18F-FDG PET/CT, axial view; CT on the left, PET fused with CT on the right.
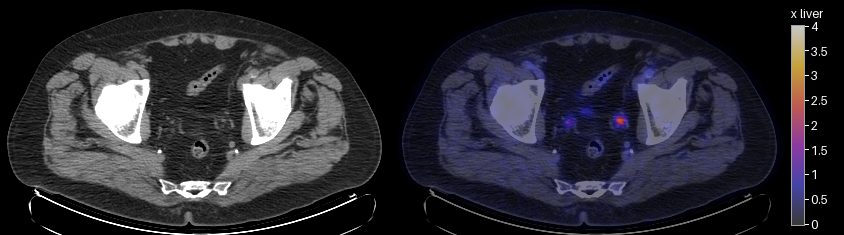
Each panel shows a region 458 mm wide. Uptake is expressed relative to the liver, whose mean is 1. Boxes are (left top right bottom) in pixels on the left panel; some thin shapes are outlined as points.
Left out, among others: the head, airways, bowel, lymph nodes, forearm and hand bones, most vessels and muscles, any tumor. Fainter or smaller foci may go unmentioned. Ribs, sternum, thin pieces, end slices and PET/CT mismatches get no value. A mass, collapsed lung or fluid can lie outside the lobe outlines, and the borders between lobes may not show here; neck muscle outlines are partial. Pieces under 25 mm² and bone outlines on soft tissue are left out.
The slice passes through the pelvis.
Left external iliac or femoral artery: (249 69 258 78). The right external iliac or femoral artery is at (128 62 138 70). Left external iliac or femoral vein at (238 76 249 87). Right external iliac or femoral vein: (139 68 148 78). Left gluteus maximus (229 144 343 201): mean uptake 0.2 times the liver's. Right gluteus maximus (46 145 159 201): mean uptake 0.3 times the liver's. Left gluteus medius (293 89 339 148): mean uptake 0.2 times the liver's. The right gluteus medius is at (49 92 82 147), mean uptake 0.3 times the liver's. Left gluteus minimus, outline 306,83 313,89 309,112 294,131 278,140, mean uptake 0.2 times the liver's. Right gluteus minimus outline 77,86 81,87 95,115 112,136 98,134 82,117 74,93: mean uptake 0.3 times the liver's. The left iliopsoas is at (257 60 307 87), mean uptake 0.2 times the liver's. Right iliopsoas, (89 59 135 82), mean uptake 0.3 times the liver's. The left ilium and acetabulum are at (243 79 290 144), mean uptake 0.2 times the liver's. Right ilium and acetabulum, (96 80 148 143), mean uptake 0.2 times the liver's. Sacrum (160 180 230 197): mean uptake 0.2 times the liver's.
There is also increased uptake at (222 118 228 123) (peak uptake 2.6 times the liver's mean), outside the named organs.